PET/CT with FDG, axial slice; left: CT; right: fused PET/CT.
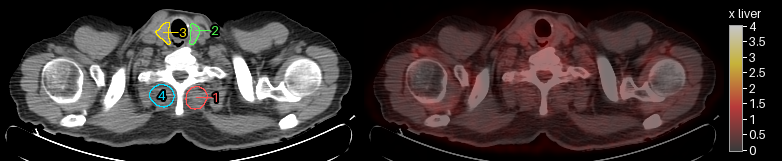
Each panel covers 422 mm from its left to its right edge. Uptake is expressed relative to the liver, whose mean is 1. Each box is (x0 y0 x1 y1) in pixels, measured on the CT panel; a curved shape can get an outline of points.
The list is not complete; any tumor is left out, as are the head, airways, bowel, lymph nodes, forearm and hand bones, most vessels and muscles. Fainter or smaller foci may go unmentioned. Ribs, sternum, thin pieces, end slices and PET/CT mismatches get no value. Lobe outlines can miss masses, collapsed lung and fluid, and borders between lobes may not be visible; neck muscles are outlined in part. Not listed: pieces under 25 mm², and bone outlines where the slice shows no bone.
The slice passes through the thoracic inlet.
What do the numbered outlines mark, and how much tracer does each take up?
1: left deep back muscles, mean uptake 0.4 times the liver's
2: left thyroid lobe
3: right thyroid lobe
4: right deep back muscles, mean uptake 0.4 times the liver's
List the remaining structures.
Left clavicle: (235 60 257 101); mean uptake 0.1 times the liver's
Right clavicle: (102 71 123 109); mean uptake 0.4 times the liver's
Left humerus: (283 58 321 99); mean uptake 0.1 times the liver's
Right humerus: (43 59 83 103); mean uptake 0.2 times the liver's
Left scapula: (255 77 297 101) and (280 114 298 127); mean uptake 0.3 times the liver's
Right scapula: (61 110 85 125) and (91 67 103 84)
Vertebrae (parts of two levels): (165 48 195 65) and outline 168,66 194,66 198,72 206,72 212,77 208,81 194,82 184,89 180,114 176,113 177,91 169,82 146,82 148,72 163,71; mean uptake 0.6 times the liver's
Right rib: (138 71 148 80)
Left rib: (202 66 227 77)